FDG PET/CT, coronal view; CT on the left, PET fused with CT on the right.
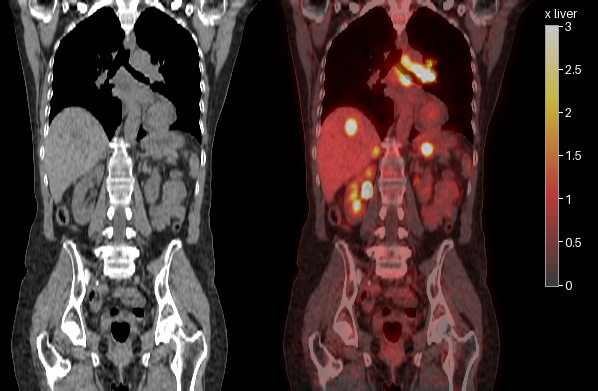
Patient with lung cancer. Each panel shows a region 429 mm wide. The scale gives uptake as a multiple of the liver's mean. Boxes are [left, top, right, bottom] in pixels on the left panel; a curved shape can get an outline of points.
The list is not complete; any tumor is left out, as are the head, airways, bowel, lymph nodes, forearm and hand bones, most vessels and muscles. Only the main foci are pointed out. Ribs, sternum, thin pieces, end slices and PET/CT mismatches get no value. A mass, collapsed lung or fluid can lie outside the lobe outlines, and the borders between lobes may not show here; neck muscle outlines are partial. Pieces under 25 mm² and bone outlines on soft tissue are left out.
The plane lies in the middle of the trunk.
[{"structure": "left adrenal gland", "location": "[137, 153, 144, 159]"}, {"structure": "right adrenal gland", "location": "[100, 150, 106, 159]"}, {"structure": "left kidney", "location": "[144, 169, 159, 202]"}, {"structure": "right kidney", "location": "[72, 166, 104, 224]", "uptake": "mean uptake 1.2 times the liver's"}, {"structure": "liver", "location": "[45, 106, 107, 202]", "uptake": "here 1.0 times the whole liver's mean away from the focus"}, {"structure": "left lower lobe", "location": "[160, 91, 200, 140] and [138, 128, 141, 140] and [153, 88, 156, 90]", "uptake": "mean uptake 0.2 times the liver's"}, {"structure": "right lower lobe", "location": "[50, 75, 120, 124]", "uptake": "mean uptake 0.2 times the liver's"}, {"structure": "left upper lobe", "location": "[135, 9, 200, 99]", "uptake": "mean uptake 0.1 times the liver's"}, {"structure": "right upper lobe", "location": "[53, 6, 121, 77]", "uptake": "mean uptake 0.2 times the liver's"}, {"structure": "pancreas", "location": "[152, 153, 161, 159]"}, {"structure": "spleen", "location": "[190, 156, 197, 177]"}, {"structure": "stomach", "location": "[141, 131, 184, 155]", "uptake": "mean uptake 0.7 times the liver's outside the focus; within 1 cm of its outline or inside it: peak above 3 times the liver's mean, the top of the scale"}, {"structure": "myocardium", "location": "[144, 100, 174, 127]"}, {"structure": "left atrium", "location": "[120, 88, 148, 102]"}, {"structure": "left ventricle", "location": "[149, 106, 166, 121]"}, {"structure": "aorta", "location": "[124, 106, 140, 140] and [133, 50, 149, 65]", "uptake": "mean uptake 0.7 times the liver's"}, {"structure": "pulmonary artery", "location": "[143, 66, 156, 74]"}, {"structure": "right gluteus maximus", "location": "[32, 291, 46, 337]"}, {"structure": "left gluteus medius", "location": "[171, 253, 206, 327]", "uptake": "mean uptake 0.3 times the liver's"}, {"structure": "right gluteus medius", "location": "[40, 250, 69, 331]", "uptake": "mean uptake 0.3 times the liver's"}, {"structure": "left gluteus minimus", "location": "outline 173,291 175,296 180,300 186,315 192,322 192,327 187,327 184,319 179,315 179,310 176,309 176,303 172,296"}, {"structure": "left psoas", "location": "[134, 185, 149, 237]", "uptake": "mean uptake 0.3 times the liver's"}, {"structure": "left iliacus", "location": "[155, 256, 162, 271]"}, {"structure": "right psoas", "location": "[89, 185, 105, 240]", "uptake": "mean uptake 0.3 times the liver's"}, {"structure": "left ilium and acetabulum", "location": "[155, 241, 181, 343]", "uptake": "mean uptake 0.4 times the liver's"}, {"structure": "left inferior pubic (ischiopubic) ramus", "location": "[142, 353, 148, 365]"}, {"structure": "right ilium and acetabulum", "location": "[62, 241, 85, 346]", "uptake": "mean uptake 0.5 times the liver's"}, {"structure": "right inferior pubic (ischiopubic) ramus", "location": "[92, 353, 98, 365]"}, {"structure": "sacrum", "location": "[103, 266, 134, 277]", "uptake": "mean uptake 0.7 times the liver's"}, {"structure": "left clavicle", "location": "[171, 0, 180, 8]"}, {"structure": "right clavicle", "location": "[78, 3, 86, 12]"}, {"structure": "left femur", "location": "[165, 322, 206, 390]", "uptake": "mean uptake 0.2 times the liver's"}, {"structure": "right femur", "location": "[37, 335, 69, 390]", "uptake": "mean uptake 0.2 times the liver's"}, {"structure": "left humerus", "location": "[200, 0, 225, 21]", "uptake": "mean uptake 0.1 times the liver's"}, {"structure": "right humerus", "location": "[29, 0, 56, 18]", "uptake": "mean uptake 0.1 times the liver's"}, {"structure": "left scapula", "location": "[198, 9, 213, 27] and [186, 6, 192, 15]"}, {"structure": "right scapula", "location": "[62, 3, 67, 12] and [44, 19, 48, 21]"}, {"structure": "vertebrae (parts of 10 levels)", "location": "[117, 0, 137, 12] and [119, 16, 134, 27] and [124, 28, 130, 33] and [116, 144, 123, 146] and [110, 147, 129, 162] and [107, 163, 133, 180] and [107, 185, 132, 202] and [107, 206, 114, 218] and [125, 206, 131, 218] and [103, 228, 112, 237] and [126, 228, 135, 237] and [95, 247, 138, 265]", "uptake": "mean uptake 0.7 times the liver's"}, {"structure": "right ribs", "location": "[89, 0, 110, 15] and [67, 25, 74, 33] and [54, 41, 58, 49] and [50, 59, 52, 68] and [48, 75, 52, 83] and [48, 91, 52, 99] and [45, 106, 49, 115] and [44, 125, 47, 137] and [40, 147, 43, 159] and [44, 175, 47, 184]"}, {"structure": "left ribs", "location": "[146, 0, 163, 12] and [177, 19, 184, 27] and [192, 34, 197, 43] and [198, 50, 201, 55] and [199, 66, 203, 74] and [200, 81, 204, 90] and [200, 100, 203, 112] and [199, 122, 203, 134] and [201, 150, 205, 165] and [196, 181, 198, 193]"}]
On PET there is increased uptake at [80, 194, 83, 196], [81, 200, 88, 212] and [89, 181, 100, 199], in or next to the right kidney (brightest of these: peak above 3 times the liver's mean, the top of the scale).
There is a focus of increased uptake in the liver (peak above 3 times the liver's mean, the top of the scale), at [74, 119, 84, 134]. Focal uptake over the stomach, at [149, 144, 160, 155]: peak above 3 times the liver's mean, the top of the scale. Increased uptake in the chest, left of the midline, next to the left upper lobe and the aorta covers [123, 53, 164, 87] (peak above 3 times the liver's mean, the top of the scale). Focal uptake at the edge of the right adrenal gland, at [103, 150, 105, 152]: peak uptake 2.2 times the liver's mean.